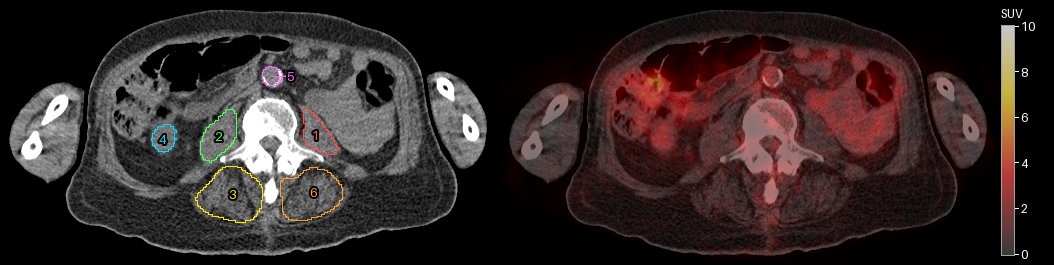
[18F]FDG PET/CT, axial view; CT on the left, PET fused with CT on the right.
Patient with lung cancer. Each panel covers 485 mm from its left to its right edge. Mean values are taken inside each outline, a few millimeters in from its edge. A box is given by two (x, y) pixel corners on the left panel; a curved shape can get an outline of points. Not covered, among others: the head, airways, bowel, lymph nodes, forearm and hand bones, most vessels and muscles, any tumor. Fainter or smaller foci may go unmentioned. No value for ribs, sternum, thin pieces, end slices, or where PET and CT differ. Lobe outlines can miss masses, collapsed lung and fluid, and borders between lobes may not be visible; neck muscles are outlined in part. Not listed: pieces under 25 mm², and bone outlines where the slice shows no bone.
Abdomen.
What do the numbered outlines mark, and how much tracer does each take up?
1: left psoas, SUVmean 0.7
2: right psoas, SUVmean 0.9
3: right deep back muscles, SUVmean 0.7
4: right kidney, SUVmean 2.7
5: aorta, SUVmean 2.3
6: left deep back muscles, SUVmean 0.7
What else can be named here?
Vertebrae (parts of two levels): outline (265, 98) (288, 104) (296, 120) (294, 142) (302, 149) (317, 153) (322, 160) (305, 157) (297, 163) (294, 172) (285, 153) (277, 152) (283, 141) (277, 135) (266, 134) (257, 143) (270, 155) (270, 169) (266, 156) (257, 152) (250, 156) (251, 169) (242, 157) (223, 162) (222, 156) (245, 143) (243, 118) (249, 107) and (252, 156)-(265, 171) and (278, 156)-(291, 172) and (265, 180)-(276, 202); SUVmean 1.5
Further areas of uptake in the abdomen or pelvis: (147, 74)-(164, 91); peak SUV 5.4 in this picture.